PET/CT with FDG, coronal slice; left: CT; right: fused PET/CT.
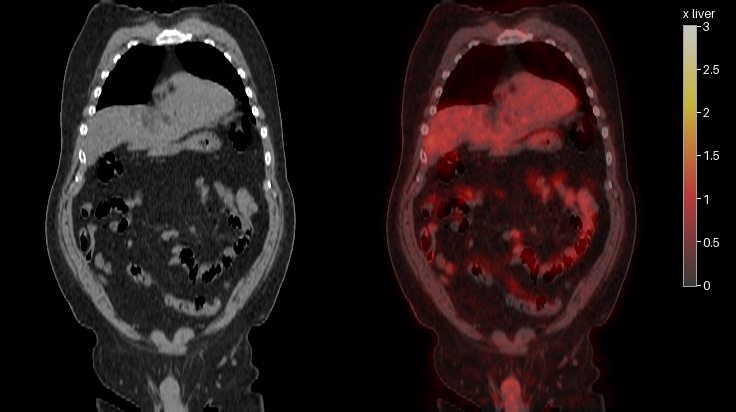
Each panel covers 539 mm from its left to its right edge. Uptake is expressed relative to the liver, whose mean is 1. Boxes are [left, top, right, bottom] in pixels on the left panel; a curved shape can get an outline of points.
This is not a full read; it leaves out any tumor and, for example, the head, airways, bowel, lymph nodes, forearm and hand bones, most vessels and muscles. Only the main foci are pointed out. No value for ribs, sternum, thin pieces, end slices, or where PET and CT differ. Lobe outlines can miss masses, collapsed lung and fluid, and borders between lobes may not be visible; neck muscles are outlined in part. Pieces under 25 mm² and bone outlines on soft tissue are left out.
The plane lies in the front part of the trunk.
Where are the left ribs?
At [204, 41, 214, 46] and [224, 53, 230, 61] and [238, 69, 244, 77] and [245, 87, 251, 96] and [252, 106, 257, 118] and [261, 128, 266, 136] and [265, 153, 269, 164].
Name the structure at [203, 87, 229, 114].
Left ventricle, mean uptake 0.8 times the liver's.
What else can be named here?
Liver: [85, 106, 185, 164]; here 0.8 times the whole liver's mean
Myocardium: [194, 81, 234, 121]; mean uptake 0.8 times the liver's
Sternum: [157, 28, 185, 43]
Stomach: [147, 131, 220, 155]; mean uptake 0.6 times the liver's
Left upper lobe: outline 180,44 207,44 208,47 214,47 218,53 222,53 234,71 238,72 245,96 248,97 246,102 250,106 254,121 251,115 246,114 244,111 243,106 245,103 243,100 235,96 233,91 229,90 229,87 221,83 220,80 212,80 211,77 201,77 200,74 195,74 194,71 187,71 186,66 183,65 176,52 176,47 179,47; mean uptake 0.2 times the liver's
Right middle lobe: [97, 81, 153, 108]; mean uptake 0.2 times the liver's
Right atrium: [156, 87, 160, 93]
Right ventricle: [161, 72, 209, 127]; mean uptake 0.7 times the liver's
Right upper lobe: [107, 44, 164, 80]; mean uptake 0.2 times the liver's
Right ribs: [127, 41, 136, 49] and [114, 56, 119, 61] and [102, 72, 108, 77] and [95, 87, 100, 96] and [89, 106, 94, 114] and [80, 125, 86, 133] and [80, 150, 85, 161]